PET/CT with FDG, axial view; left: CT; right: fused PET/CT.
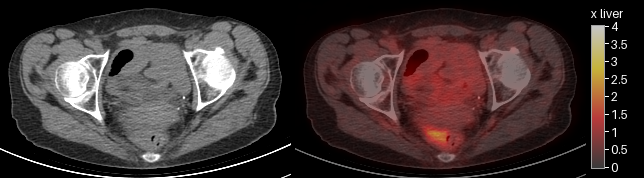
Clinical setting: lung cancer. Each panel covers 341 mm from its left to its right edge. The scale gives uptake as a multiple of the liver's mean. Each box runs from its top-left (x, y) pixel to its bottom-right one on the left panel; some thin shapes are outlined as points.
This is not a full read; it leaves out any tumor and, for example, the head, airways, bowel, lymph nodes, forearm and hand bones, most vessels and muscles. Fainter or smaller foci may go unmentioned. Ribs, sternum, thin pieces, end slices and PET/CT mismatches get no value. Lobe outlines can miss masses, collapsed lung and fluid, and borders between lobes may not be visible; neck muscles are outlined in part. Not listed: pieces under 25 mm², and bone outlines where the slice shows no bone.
Pelvic level.
Structures:
Left external iliac or femoral artery: (192, 36) to (198, 41)
Right external iliac or femoral artery: (84, 40) to (91, 45)
Left external iliac or femoral vein: (185, 40) to (193, 49)
Right external iliac or femoral vein: (91, 41) to (101, 52)
Left gluteus maximus: outline (259, 87) (261, 93) (250, 119) (245, 124) (197, 149) (184, 153) (178, 151) (181, 143) (210, 118); mean uptake 0.2 times the liver's
Right gluteus maximus: outline (34, 99) (45, 102) (121, 145) (128, 156) (121, 158) (49, 130) (41, 119); mean uptake 0.3 times the liver's
Left gluteus medius: (244, 39) to (265, 92); mean uptake 0.2 times the liver's
Right gluteus medius: (21, 49) to (40, 93); mean uptake 0.3 times the liver's
Left gluteus minimus: (234, 39) to (249, 87)
Right gluteus minimus: outline (44, 56) (46, 57) (44, 64) (45, 78) (57, 96) (39, 83) (36, 77) (36, 69)
Left iliopsoas: (198, 28) to (225, 48); mean uptake 0.3 times the liver's
Right iliopsoas: (62, 38) to (86, 55); mean uptake 0.5 times the liver's
Left ilium and acetabulum: (184, 49) to (234, 109); mean uptake 0.3 times the liver's
Right hip bone around the acetabulum: (66, 52) to (107, 120); mean uptake 0.4 times the liver's
Coccyx or lowest sacrum: (143, 154) to (158, 161)
Left femur: (204, 55) to (234, 84); mean uptake 0.2 times the liver's
Right femur: (55, 61) to (89, 97); mean uptake 0.2 times the liver's
There is increased uptake outside the named organs at (135, 132) to (147, 136) (peak uptake 2.4 times the liver's mean).